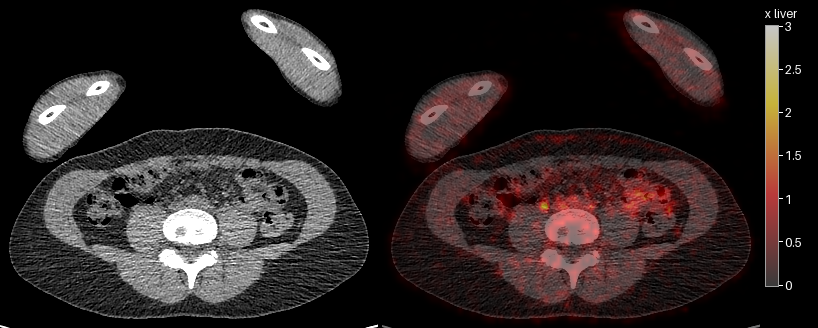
FDG PET/CT, axial view; CT on the left, PET fused with CT on the right.
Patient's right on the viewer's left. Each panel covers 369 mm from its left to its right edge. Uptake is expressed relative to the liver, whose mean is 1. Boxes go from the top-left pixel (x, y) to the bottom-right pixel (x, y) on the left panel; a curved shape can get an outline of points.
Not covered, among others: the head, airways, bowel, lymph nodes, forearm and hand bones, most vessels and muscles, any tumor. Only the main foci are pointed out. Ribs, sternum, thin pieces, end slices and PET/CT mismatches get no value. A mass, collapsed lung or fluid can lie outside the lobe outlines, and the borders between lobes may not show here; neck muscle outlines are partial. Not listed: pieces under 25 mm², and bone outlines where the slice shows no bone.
Abdomen.
Anatomy and uptake:
Left common iliac artery: (200, 199) to (208, 207)
Right common iliac artery: (188, 196) to (198, 203)
Left deep back muscles: (199, 256) to (259, 301); mean uptake 0.3 times the liver's
Right deep back muscles: (122, 261) to (185, 300); mean uptake 0.2 times the liver's
Left psoas: (217, 207) to (253, 246); mean uptake 0.2 times the liver's
Right psoas: (128, 205) to (164, 249); mean uptake 0.2 times the liver's
Vertebrae (parts of two levels): (163, 210) to (216, 243) and (160, 250) to (173, 260) and outline (171, 254) (181, 257) (185, 264) (193, 264) (203, 254) (208, 254) (213, 257) (213, 263) (199, 269) (194, 276) (193, 286) (189, 287) (186, 271) (182, 267) (172, 267) (165, 263) (166, 257); mean uptake 0.7 times the liver's